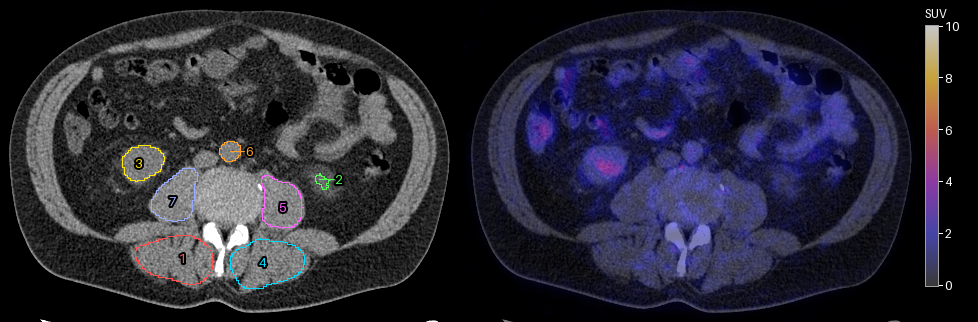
[18F]FDG PET/CT, transverse slice; CT on the left, PET fused with CT on the right.
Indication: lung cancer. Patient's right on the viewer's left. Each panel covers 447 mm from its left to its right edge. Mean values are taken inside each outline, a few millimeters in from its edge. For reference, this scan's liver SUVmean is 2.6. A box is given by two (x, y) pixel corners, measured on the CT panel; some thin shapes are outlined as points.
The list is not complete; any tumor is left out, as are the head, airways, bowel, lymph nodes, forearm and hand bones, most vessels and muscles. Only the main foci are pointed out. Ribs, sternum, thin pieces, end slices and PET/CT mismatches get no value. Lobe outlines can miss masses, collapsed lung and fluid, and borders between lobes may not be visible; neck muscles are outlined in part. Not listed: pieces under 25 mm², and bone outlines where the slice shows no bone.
The slice passes through the abdomen.
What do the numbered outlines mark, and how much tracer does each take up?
1: right deep back muscles, SUVmean 0.8
2: left kidney
3: right kidney, SUVmean 2.6, similar to the liver
4: left deep back muscles, SUVmean 0.7
5: left psoas, SUVmean 0.9
6: aorta, SUVmean 2.0, below the liver
7: right psoas, SUVmean 0.9
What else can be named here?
Inferior vena cava: (193, 150)-(217, 166); SUVmean 1.3, below the liver
Vertebrae (parts of two levels): (202, 222)-(214, 238) and (236, 225)-(247, 241) and (207, 228)-(221, 248) and (228, 232)-(241, 248) and (215, 250)-(223, 272)
On PET there is increased uptake at (138, 164)-(147, 168), in or next to the right kidney (peak SUV 4.4 in this picture).